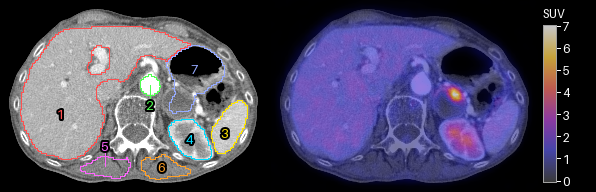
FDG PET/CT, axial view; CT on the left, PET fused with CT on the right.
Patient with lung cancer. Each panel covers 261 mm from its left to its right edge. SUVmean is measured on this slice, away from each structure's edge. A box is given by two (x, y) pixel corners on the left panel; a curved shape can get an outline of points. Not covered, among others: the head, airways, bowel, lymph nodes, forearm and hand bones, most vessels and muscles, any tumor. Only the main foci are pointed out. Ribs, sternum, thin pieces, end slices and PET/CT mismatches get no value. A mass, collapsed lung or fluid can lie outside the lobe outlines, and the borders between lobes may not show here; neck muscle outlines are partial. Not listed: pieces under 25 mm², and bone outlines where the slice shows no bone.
Abdominal level.
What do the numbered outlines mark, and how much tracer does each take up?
1: liver, mean SUV 1.7
2: aorta, mean SUV 1.7, similar to the liver
3: spleen, mean SUV 1.6, similar to the liver
4: left kidney, mean SUV 2.7, above the liver
5: right paraspinal muscles, mean SUV 0.7
6: left paraspinal muscles, mean SUV 0.7
7: stomach with its contents, mean SUV 0.9; in or next to it: peak above the display maximum of SUV 7
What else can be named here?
Right adrenal: (101, 103)-(105, 116)
IVC: (97, 80)-(120, 101); mean SUV 1.4, below the liver
Portal or splenic vein: (89, 46)-(108, 73) and (195, 106)-(204, 115)
Vertebra: (103, 96)-(164, 156); mean SUV 1.0
Right ribs: (34, 43)-(43, 55) and (20, 72)-(25, 81) and (14, 99)-(19, 110) and (21, 132)-(28, 145) and (81, 156)-(91, 159) and (48, 160)-(59, 165)
Left ribs: (237, 71)-(244, 79) and (245, 92)-(251, 102) and (240, 129)-(247, 142) and (172, 152)-(180, 158) and (203, 162)-(214, 167)